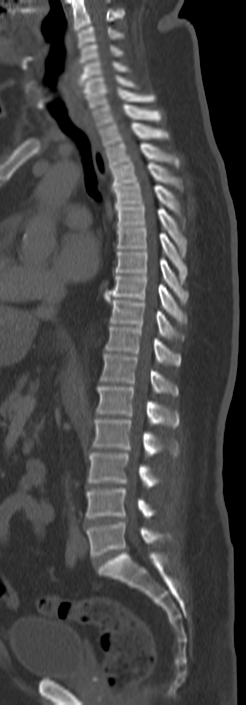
CT, side view through the middle of the spine, bone window.
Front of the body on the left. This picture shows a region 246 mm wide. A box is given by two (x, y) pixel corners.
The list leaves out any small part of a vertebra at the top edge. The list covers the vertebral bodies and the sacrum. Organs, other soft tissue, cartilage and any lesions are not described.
Vertebral levels from the top down:
C2: (72, 0)-(91, 29) (cut by the top edge)
C3: (78, 29)-(94, 44)
C4: (81, 45)-(97, 59)
C5: (84, 63)-(100, 76)
C6: (85, 78)-(103, 92)
C7: (87, 91)-(105, 106)
T1: (95, 108)-(111, 124)
T2: (101, 126)-(119, 143)
T3: (106, 147)-(125, 164)
T4: (112, 165)-(134, 185)
T5: (115, 186)-(140, 203)
T6: (118, 207)-(142, 226)
T7: (118, 228)-(145, 248)
T8: (118, 252)-(145, 272)
T9: (114, 279)-(144, 297)
T10: (112, 300)-(142, 323)
T11: (107, 327)-(140, 351)
T12: (102, 357)-(136, 383)
L1: (98, 387)-(131, 413)
L2: (95, 420)-(130, 446)
L3: (88, 453)-(126, 482)
L4: (87, 489)-(123, 517)
L5: (88, 523)-(124, 554)
Sacrum and coccyx: (98, 552)-(186, 695)